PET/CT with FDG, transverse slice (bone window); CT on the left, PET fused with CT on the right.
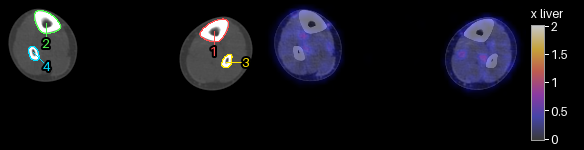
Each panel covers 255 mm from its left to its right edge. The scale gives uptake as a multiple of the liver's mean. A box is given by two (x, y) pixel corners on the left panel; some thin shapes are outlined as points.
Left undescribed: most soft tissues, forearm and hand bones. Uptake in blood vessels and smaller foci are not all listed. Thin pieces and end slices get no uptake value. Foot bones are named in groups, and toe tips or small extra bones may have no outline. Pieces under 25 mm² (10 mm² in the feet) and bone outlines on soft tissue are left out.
Lower legs.
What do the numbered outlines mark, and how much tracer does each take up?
1: left tibia, about 0.1 x liver
2: right tibia, about 0.1 x liver
3: left fibula
4: right fibula